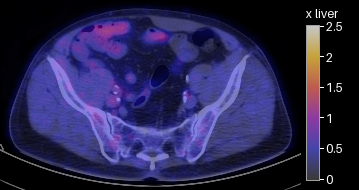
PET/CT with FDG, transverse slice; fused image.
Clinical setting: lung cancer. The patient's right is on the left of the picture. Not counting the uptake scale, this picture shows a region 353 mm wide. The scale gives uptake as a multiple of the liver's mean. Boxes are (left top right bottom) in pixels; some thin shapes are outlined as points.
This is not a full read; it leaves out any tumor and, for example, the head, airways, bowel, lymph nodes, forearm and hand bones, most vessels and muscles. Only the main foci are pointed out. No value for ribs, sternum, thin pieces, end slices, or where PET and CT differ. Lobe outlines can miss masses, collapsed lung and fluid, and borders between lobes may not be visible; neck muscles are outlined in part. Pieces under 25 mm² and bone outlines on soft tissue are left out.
The slice passes through the pelvis.
Structures:
- Left iliac artery: (185 76 189 82)
- Right iliac artery: (112 85 120 94)
- Left iliac vein: (184 96 196 107)
- Right iliac vein: (106 96 116 106)
- Left deep back muscles: (160 159 179 168)
- Right deep back muscles: (124 157 146 168)
- Left gluteus maximus: (207 137 256 159); mean uptake 0.3 times the liver's
- Right gluteus maximus: outline 59,141 67,141 89,149 96,153 101,161 91,161 62,146
- Left gluteus medius: (209 70 271 144); mean uptake 0.4 times the liver's
- Right gluteus medius: (29 74 95 146); mean uptake 0.5 times the liver's
- Left gluteus minimus: outline 249,63 254,63 258,68 252,88 236,109 224,115 240,90 242,74; mean uptake 0.3 times the liver's
- Right gluteus minimus: outline 44,66 51,71 63,98 81,118 61,107 49,92 43,79
- Left iliopsoas: (189 52 241 104); mean uptake 0.4 times the liver's
- Right iliopsoas: (62 62 112 106); mean uptake 0.5 times the liver's
- Left ilium: outline 245,56 247,57 235,98 216,118 203,152 194,161 188,161 187,146 194,133 197,114 221,96; mean uptake 0.5 times the liver's
- Right ilium: outline 48,57 62,69 76,95 106,115 109,132 118,147 116,162 103,155 89,119 64,98; mean uptake 0.6 times the liver's
- Sacrum: (108 116 196 169); mean uptake 0.5 times the liver's